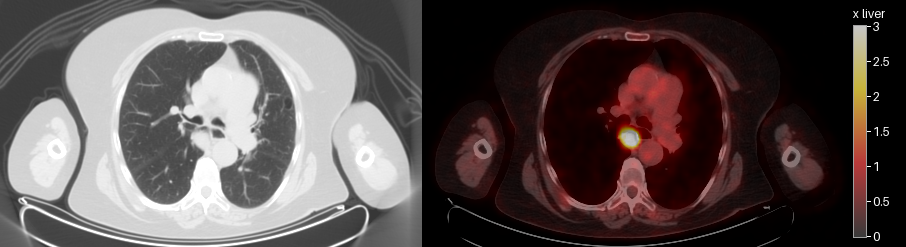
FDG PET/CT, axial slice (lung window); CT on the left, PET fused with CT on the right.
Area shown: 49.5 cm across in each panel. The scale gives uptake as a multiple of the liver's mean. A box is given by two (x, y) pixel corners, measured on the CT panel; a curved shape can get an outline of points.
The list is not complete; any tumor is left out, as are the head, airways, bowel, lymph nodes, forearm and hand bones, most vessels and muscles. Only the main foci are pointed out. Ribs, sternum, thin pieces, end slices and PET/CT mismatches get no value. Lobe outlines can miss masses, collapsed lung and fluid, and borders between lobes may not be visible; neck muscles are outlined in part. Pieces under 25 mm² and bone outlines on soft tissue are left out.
Chest.
The left lower lobe is at (220, 150)-(288, 208), mean uptake 0.3 times the liver's. Right lower lobe, (130, 133)-(200, 204), mean uptake 0.2 times the liver's. Left upper lobe, (229, 40)-(296, 163), mean uptake 0.2 times the liver's. Right upper lobe (119, 40)-(226, 169): mean uptake 0.2 times the liver's. The aorta is at (202, 67)-(230, 94) and (212, 140)-(237, 166), mean uptake 0.8 times the liver's. The pulmonary artery is at (221, 77)-(254, 147), mean uptake 0.8 times the liver's. Left deep back muscles at (209, 205)-(230, 218). The right deep back muscles are at (179, 204)-(202, 219). Left humerus (357, 146)-(373, 167): mean uptake 0.2 times the liver's. The right humerus is at (48, 139)-(65, 158), mean uptake 0.2 times the liver's. Sternum: (199, 32)-(223, 40). Vertebrae (parts of two levels) at (194, 158)-(217, 180) and outline (206, 182) (199, 190) (200, 195) (207, 199) (212, 193) (209, 184) (215, 183) (215, 193) (228, 206) (228, 209) (225, 210) (213, 201) (208, 203) (196, 201) (182, 209) (182, 206) (195, 194) (197, 184) and (202, 203)-(208, 212). Right ribs: (116, 84)-(124, 111) and (114, 133)-(119, 152) and (121, 166)-(130, 183) and outline (192, 182) (195, 188) (193, 195) (183, 204) (180, 204) (176, 210) (154, 208) (141, 200) (144, 197) (159, 205) (175, 204) (186, 197) (191, 189). Left ribs at (284, 72)-(294, 95) and (296, 113)-(300, 128) and (292, 145)-(299, 163) and (266, 177)-(288, 206) and (217, 187)-(221, 196).
Focal uptake in the chest, near the midline, next to the right lower lobe and the aorta, at (192, 126)-(214, 148): peak above 3 times the liver's mean, the top of the scale.